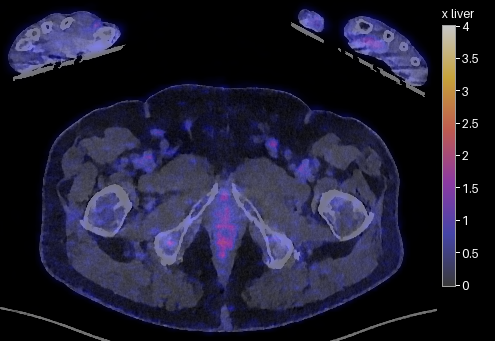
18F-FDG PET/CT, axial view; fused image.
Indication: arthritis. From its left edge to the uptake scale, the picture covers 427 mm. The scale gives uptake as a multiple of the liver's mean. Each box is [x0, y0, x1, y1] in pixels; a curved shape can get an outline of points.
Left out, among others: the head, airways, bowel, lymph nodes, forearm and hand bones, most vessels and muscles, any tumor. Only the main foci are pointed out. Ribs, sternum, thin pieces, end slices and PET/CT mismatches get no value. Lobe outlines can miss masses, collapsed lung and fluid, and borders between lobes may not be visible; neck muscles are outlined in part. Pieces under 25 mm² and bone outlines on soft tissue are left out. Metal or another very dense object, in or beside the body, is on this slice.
The slice passes through the pelvis.
Structures:
- Left gluteus maximus: [248, 240, 376, 307]; about 0.2 x liver
- Right gluteus maximus: [71, 235, 198, 307]; about 0.2 x liver
- Left iliopsoas muscle: [317, 178, 334, 193]
- Right iliopsoas muscle: [114, 174, 128, 186]
- Left ischium and pubis: outline 232,182 266,226 291,240 292,248 299,254 297,258 292,256 282,268 272,268 267,264 269,256 263,237 247,221 230,192; about 0.5 x liver
- Right ischium and pubis: outline 215,183 219,186 219,193 186,229 177,252 179,259 171,264 161,264 154,247 155,237 185,220; about 0.6 x liver
- Left femur: [318, 189, 372, 239]; about 0.4 x liver
- Right femur: [81, 183, 133, 236]; about 0.5 x liver